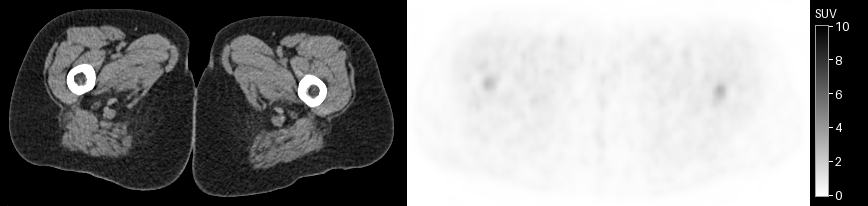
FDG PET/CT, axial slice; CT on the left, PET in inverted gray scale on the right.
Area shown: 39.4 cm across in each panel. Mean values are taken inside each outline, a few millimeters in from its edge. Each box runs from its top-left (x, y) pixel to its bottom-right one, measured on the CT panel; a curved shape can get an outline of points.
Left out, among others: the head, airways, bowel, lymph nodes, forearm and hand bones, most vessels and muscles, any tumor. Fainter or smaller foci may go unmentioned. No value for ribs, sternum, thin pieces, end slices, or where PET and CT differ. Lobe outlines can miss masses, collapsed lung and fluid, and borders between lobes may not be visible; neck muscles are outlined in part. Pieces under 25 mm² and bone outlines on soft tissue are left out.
Upper thighs.
[{"structure": "left gluteus maximus", "location": "(257, 118) to (321, 164)", "uptake": "SUVmean 0.6"}, {"structure": "right gluteus maximus", "location": "(63, 110) to (128, 154)", "uptake": "SUVmean 0.5"}, {"structure": "left femur", "location": "(298, 75) to (326, 106)", "uptake": "SUVmean 1.6"}, {"structure": "right femur", "location": "(67, 64) to (95, 94)", "uptake": "SUVmean 1.4"}]